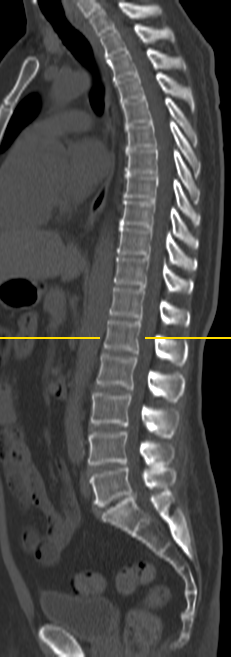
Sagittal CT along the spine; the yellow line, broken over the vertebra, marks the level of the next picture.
The slice is at L1.
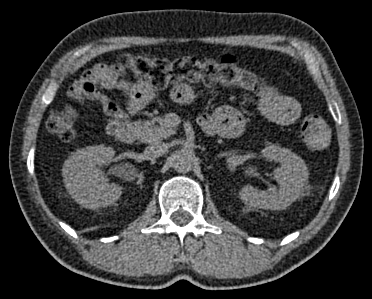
Axial CT, soft-tissue window.
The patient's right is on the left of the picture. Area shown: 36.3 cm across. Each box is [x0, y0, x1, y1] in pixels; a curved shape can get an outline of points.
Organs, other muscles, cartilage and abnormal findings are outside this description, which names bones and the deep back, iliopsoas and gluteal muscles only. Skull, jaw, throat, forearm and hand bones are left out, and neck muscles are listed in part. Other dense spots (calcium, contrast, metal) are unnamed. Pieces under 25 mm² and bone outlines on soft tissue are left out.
| Structure | Location |
|---|---|
| L1 | [142, 176, 221, 241] |
| left rib 9 | [330, 102, 340, 122] |
| left rib 10 | [330, 176, 338, 198] |
| left rib 11 | [281, 231, 298, 244] |
| left rib 12 | [248, 237, 263, 243] |
| right rib 10 | [28, 148, 33, 172] |
| right rib 11 | [59, 222, 75, 236] |
| right rib 12 | [100, 236, 116, 241] |
| left paraspinal muscles | [188, 233, 267, 273] |
| right paraspinal muscles | [88, 236, 178, 272] |
| right psoas muscle | [147, 200, 153, 216] |